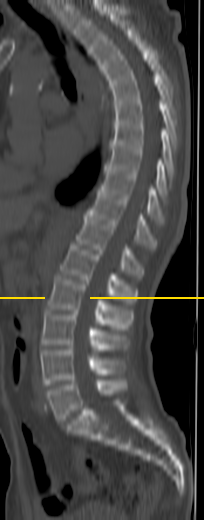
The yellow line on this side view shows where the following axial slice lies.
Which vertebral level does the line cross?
The line crosses the L2 vertebral body.
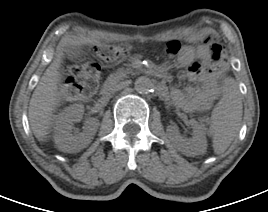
Transverse CT slice, soft-tissue window.
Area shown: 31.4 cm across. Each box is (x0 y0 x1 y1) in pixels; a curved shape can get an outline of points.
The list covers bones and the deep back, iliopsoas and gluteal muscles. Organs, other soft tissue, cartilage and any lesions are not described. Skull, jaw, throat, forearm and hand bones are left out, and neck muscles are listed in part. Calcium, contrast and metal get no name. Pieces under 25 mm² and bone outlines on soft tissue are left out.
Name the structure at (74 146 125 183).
Right deep back muscles.
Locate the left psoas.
At (151 109 162 133).
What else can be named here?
Right 10th rib: (29 76 36 87)
Left 10th rib: (240 84 246 93)
Left 9th rib: (232 59 240 69)
Right 11th rib: (23 114 27 133)
Right psoas: (101 112 111 132)
L2 vertebra: (102 95 162 149)
Right 12th rib: (56 156 63 160)
Left 11th rib: (240 126 245 139)
Left 12th rib: (205 158 214 162)
Part of L1: outline 122,140 126,142 129,148 133,148 136,142 141,142 143,145 144,148 138,149 133,155 134,168 128,166 130,158 129,148 119,147
Right 9th rib: (43 55 47 61)
Left deep back muscles: (138 145 190 183)